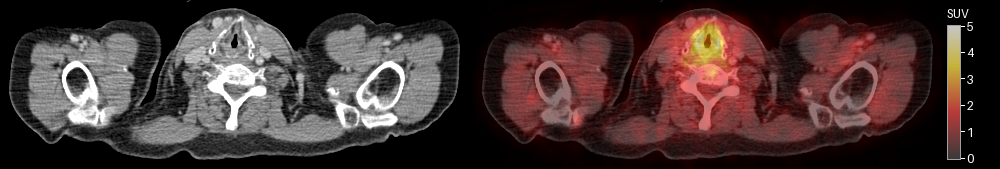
18F-FDG PET/CT, transverse slice; left: CT; right: fused PET/CT.
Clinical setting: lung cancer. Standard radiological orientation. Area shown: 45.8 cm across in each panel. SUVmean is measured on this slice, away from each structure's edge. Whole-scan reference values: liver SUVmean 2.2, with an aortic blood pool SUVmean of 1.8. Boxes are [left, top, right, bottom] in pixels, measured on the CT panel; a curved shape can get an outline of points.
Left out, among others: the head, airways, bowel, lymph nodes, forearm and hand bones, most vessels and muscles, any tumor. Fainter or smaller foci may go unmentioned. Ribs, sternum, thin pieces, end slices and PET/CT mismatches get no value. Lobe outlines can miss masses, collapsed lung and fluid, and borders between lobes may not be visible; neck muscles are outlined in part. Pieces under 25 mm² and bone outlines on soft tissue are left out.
Lower neck.
| Structure | Location | Uptake |
|---|---|---|
| left paraspinal muscles (part) | [240, 103, 264, 128] | mean SUV 1.0 |
| right paraspinal muscles (part) | [200, 101, 223, 123] | mean SUV 1.0 |
| left clavicle | [330, 91, 359, 126] | mean SUV 0.5 |
| right clavicle | [100, 109, 115, 121] | - |
| left humerus | [356, 61, 404, 113] | mean SUV 0.5 |
| right humerus | [62, 61, 99, 109] | mean SUV 0.5 |
| left scapula | [362, 110, 395, 127] | mean SUV 0.5 |
| right scapula | [69, 106, 100, 124] | mean SUV 0.5 |
| cervical vertebrae (parts of two levels) | outline 233,64 246,67 253,73 264,69 266,80 254,76 253,83 225,80 221,84 233,100 244,97 253,89 264,90 261,96 251,94 239,104 236,125 231,129 227,128 230,103 223,94 208,88 208,83 218,81 222,74 216,66 and [256, 86, 264, 89] | mean SUV 2.1 |
There is a focus of increased uptake in the lower neck, near the midline, in front of the spine (SUV up to 4.7 here), at [219, 25, 249, 62].